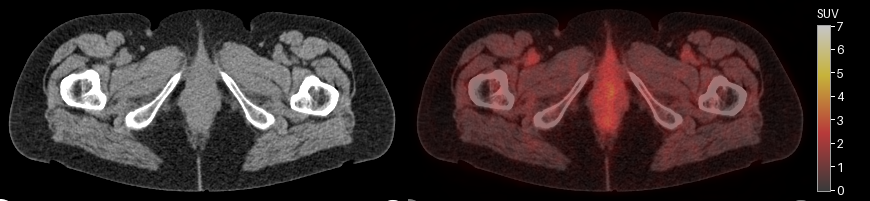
PET/CT with FDG, transverse slice; left: CT; right: fused PET/CT.
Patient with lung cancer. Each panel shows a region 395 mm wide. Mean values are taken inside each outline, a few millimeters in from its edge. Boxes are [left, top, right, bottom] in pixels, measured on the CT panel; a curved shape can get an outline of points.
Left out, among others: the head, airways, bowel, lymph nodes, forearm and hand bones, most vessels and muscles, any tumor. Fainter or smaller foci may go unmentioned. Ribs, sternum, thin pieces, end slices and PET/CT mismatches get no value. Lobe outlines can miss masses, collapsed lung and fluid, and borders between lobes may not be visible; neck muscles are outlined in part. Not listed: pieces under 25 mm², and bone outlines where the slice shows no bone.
Pelvic level.
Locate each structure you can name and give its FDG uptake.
[{"structure": "left gluteus maximus", "location": "[248, 118, 349, 168]", "uptake": "SUVmean about 0.8"}, {"structure": "right gluteus maximus", "location": "[51, 112, 155, 166]", "uptake": "SUVmean about 0.7"}, {"structure": "left iliopsoas", "location": "[293, 67, 306, 80]"}, {"structure": "right iliopsoas", "location": "[98, 66, 106, 77]"}, {"structure": "left inferior pubic (ischiopubic) ramus and ischium", "location": "outline 219,72 226,73 250,103 272,116 271,125 259,128 245,117 244,109", "uptake": "SUVmean about 0.9"}, {"structure": "right inferior pubic (ischiopubic) ramus and ischium", "location": "outline 176,73 180,73 177,83 151,122 140,128 128,126 125,122 128,113 154,101", "uptake": "SUVmean about 1.0"}, {"structure": "left femur", "location": "[291, 76, 338, 115]", "uptake": "SUVmean about 0.7"}, {"structure": "right femur", "location": "[60, 70, 105, 109]", "uptake": "SUVmean about 0.9"}]